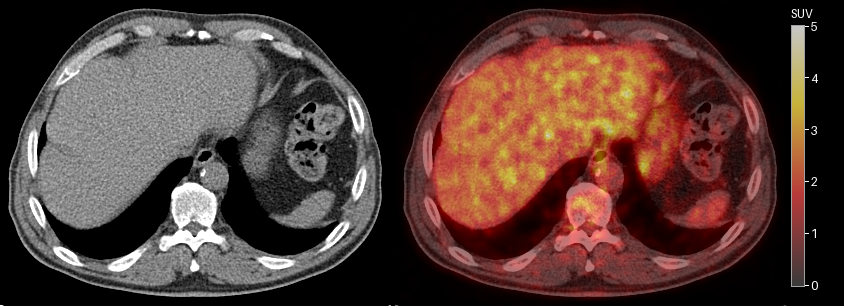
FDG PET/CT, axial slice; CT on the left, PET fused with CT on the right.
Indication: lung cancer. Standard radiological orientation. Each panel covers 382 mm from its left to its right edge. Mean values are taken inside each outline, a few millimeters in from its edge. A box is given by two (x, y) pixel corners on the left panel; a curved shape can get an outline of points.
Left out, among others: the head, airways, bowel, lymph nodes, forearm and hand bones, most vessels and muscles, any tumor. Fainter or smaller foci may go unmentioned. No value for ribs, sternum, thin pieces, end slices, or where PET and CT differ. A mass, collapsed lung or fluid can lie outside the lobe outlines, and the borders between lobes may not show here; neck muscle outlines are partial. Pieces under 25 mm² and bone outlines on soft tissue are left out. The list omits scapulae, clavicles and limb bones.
Level of the lung bases and upper abdomen.
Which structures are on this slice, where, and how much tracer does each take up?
[{"structure": "liver", "location": "(39, 45)-(256, 225)", "uptake": "SUVmean 2.5"}, {"structure": "left lower lobe", "location": "outline (225, 144) (235, 146) (236, 169) (253, 202) (266, 217) (288, 230) (324, 230) (330, 225) (332, 230) (315, 246) (296, 253) (268, 252) (242, 238) (223, 215) (222, 203) (233, 177) (230, 172) (233, 165) (221, 153)", "uptake": "SUVmean 0.5"}, {"structure": "right lower lobe", "location": "outline (185, 160) (190, 164) (189, 170) (170, 190) (167, 204) (160, 214) (162, 221) (130, 252) (112, 258) (93, 258) (63, 242) (49, 222) (75, 234) (86, 231) (95, 236) (131, 209) (157, 177) (165, 175) (168, 166)", "uptake": "SUVmean 0.5"}, {"structure": "spleen", "location": "(279, 190)-(335, 227)", "uptake": "SUVmean 1.6"}, {"structure": "stomach", "location": "(242, 111)-(279, 176)", "uptake": "SUVmean 2.1"}, {"structure": "aorta", "location": "(200, 162)-(229, 189)", "uptake": "SUVmean 1.7"}, {"structure": "inferior vena cava", "location": "(166, 146)-(189, 161)"}, {"structure": "left deep back muscles", "location": "(200, 245)-(255, 279)", "uptake": "SUVmean 0.9"}, {"structure": "right deep back muscles", "location": "(134, 247)-(189, 279)", "uptake": "SUVmean 0.9"}, {"structure": "vertebrae (parts of two levels)", "location": "(171, 183)-(216, 225) and (160, 231)-(222, 250) and (191, 262)-(198, 270)", "uptake": "SUVmean 2.0"}, {"structure": "right ribs", "location": "(57, 69)-(76, 82) and (28, 130)-(36, 173) and (29, 196)-(44, 225) and (53, 247)-(81, 264) and outline (143, 248) (135, 261) (131, 262) (129, 266) (121, 270) (108, 269) (109, 263) (129, 256) (136, 251) (137, 254) (138, 250)"}, {"structure": "left ribs", "location": "(348, 97)-(362, 130) and (353, 166)-(366, 198) and (320, 222)-(349, 250) and (259, 257)-(293, 269)"}]